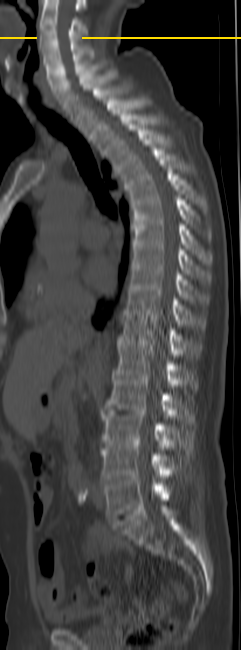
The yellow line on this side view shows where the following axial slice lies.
Level: C3.
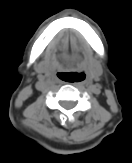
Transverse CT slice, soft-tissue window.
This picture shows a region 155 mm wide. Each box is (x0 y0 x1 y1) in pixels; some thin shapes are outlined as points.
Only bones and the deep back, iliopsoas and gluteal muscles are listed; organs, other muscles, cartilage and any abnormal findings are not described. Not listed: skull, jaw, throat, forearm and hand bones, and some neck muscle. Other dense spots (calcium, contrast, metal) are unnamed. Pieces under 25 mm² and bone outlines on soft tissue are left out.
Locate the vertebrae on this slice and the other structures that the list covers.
C3 vertebra: (47 85 89 124)